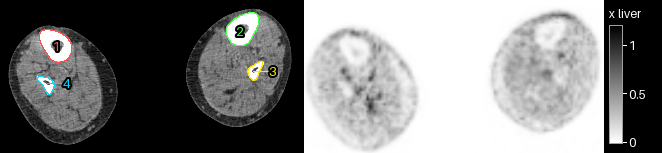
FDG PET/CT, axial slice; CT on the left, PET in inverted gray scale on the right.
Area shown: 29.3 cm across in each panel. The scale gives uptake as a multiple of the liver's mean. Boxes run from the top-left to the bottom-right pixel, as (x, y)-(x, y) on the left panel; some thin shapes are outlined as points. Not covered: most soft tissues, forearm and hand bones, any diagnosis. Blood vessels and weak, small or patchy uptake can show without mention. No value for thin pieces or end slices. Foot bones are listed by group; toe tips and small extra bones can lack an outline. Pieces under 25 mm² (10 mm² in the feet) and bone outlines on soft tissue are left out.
The slice passes through the lower legs.
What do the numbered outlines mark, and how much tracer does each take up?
1: right tibia, mean uptake 0.2 times the liver's
2: left tibia, mean uptake 0.1 times the liver's
3: left fibula
4: right fibula